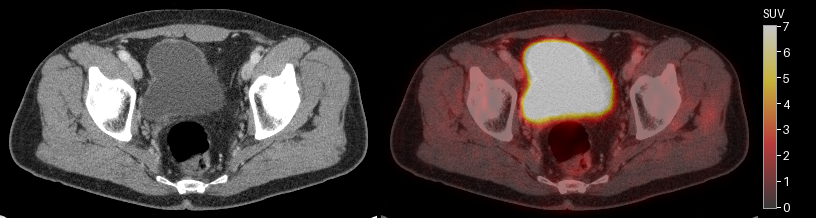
FDG PET/CT, axial view; left: CT; right: fused PET/CT.
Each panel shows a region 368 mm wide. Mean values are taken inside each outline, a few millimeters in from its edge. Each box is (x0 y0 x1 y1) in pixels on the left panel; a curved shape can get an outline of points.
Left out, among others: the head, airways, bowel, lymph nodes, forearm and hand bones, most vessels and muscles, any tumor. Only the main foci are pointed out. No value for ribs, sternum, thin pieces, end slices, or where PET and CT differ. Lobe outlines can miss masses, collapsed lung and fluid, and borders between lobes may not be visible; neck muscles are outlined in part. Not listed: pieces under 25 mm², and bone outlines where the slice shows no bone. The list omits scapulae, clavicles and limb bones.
The slice passes through the pelvis.
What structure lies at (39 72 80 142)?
Right gluteus medius, SUVmean 0.8.
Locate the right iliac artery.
At (118 49 128 61).
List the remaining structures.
Sacrum: outline 158,176 172,183 181,180 211,183 223,176 226,179 207,185 202,192 186,190 181,193 174,185 158,181 156,179; SUVmean 1.1
Right gluteus maximus: (41 131 160 192); SUVmean 0.6
Right hip bone: (87 68 135 141); SUVmean 0.8
Left gluteus medius: (303 65 345 139); SUVmean 1.0
Left iliac artery: (250 51 260 62)
Left gluteus maximus: (227 128 342 192); SUVmean 0.6
Left gluteus minimus: (289 63 319 130); SUVmean 1.0
Right iliopsoas: (79 46 128 79); SUVmean 0.8
Left iliac vein: (241 60 254 79)
Right iliac vein: (127 59 142 79)
Left hip bone: (249 65 299 139); SUVmean 0.7
Right gluteus minimus: outline 72,71 77,74 81,104 98,131 84,127 67,104 64,86 67,74; SUVmean 0.9
Left iliopsoas: (258 40 302 73); SUVmean 0.7
There is also increased uptake at (140 40 231 122) (peak above SUV 7, the top of the scale).